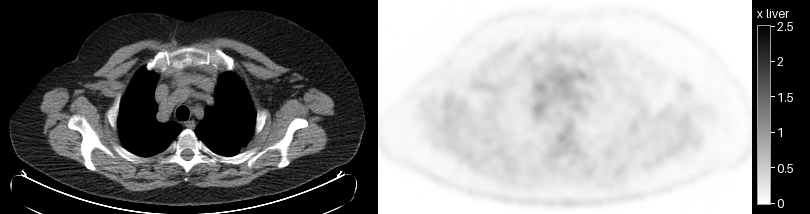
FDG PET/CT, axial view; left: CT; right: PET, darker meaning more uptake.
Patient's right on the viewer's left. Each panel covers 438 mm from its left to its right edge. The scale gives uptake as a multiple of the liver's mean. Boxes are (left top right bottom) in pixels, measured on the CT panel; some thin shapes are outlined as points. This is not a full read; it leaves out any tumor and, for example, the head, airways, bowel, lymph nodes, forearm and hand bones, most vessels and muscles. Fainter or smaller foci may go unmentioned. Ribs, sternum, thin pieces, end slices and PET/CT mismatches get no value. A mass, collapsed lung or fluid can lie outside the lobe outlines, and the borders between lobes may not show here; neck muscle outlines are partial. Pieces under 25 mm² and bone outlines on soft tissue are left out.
The slice passes through the chest.
On this slice:
- Left upper lobe: (195 72 255 156); mean uptake 0.2 times the liver's
- Right upper lobe: (118 70 181 156); mean uptake 0.3 times the liver's
- Left deep back muscles: (191 164 215 179); mean uptake 0.3 times the liver's
- Right deep back muscles: (155 164 182 179); mean uptake 0.3 times the liver's
- Left scapula: outline 296,118 305,120 307,125 293,133 288,149 288,163 280,166 282,154 279,150 273,150 265,151 249,165 254,157 280,140; mean uptake 0.3 times the liver's
- Right scapula: outline 74,115 83,116 98,133 99,143 111,151 109,154 99,147 93,148 90,152 93,168 86,166 81,153 82,134 68,126; mean uptake 0.4 times the liver's
- Sternum: (167 47 210 68)
- Vertebra: outline 184,132 194,135 198,151 211,159 212,164 196,162 186,171 177,162 162,162 164,158 176,153 178,139
- Right ribs: (108 99 118 127) and (162 142 175 154) and (117 148 142 162)
- Left ribs: (255 113 264 132) and outline 200,142 211,152 221,157 233,157 249,153 246,159 241,162 223,162 215,160 208,153 200,150 198,148